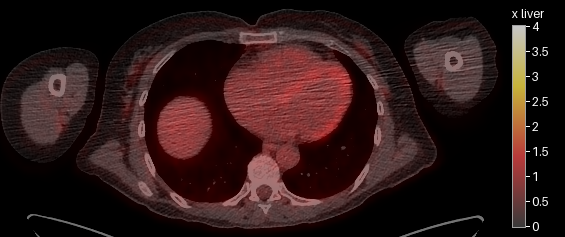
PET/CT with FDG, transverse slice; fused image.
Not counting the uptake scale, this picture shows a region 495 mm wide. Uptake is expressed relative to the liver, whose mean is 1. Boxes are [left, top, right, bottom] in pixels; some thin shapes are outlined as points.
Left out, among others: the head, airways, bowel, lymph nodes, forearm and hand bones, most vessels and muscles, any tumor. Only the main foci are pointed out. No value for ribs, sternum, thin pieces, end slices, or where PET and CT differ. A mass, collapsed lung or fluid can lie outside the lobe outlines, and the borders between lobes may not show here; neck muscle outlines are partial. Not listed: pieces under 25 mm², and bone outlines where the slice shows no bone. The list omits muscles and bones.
Lower chest and upper abdomen.
Anatomy and uptake:
Liver: [161, 105, 203, 152]; mean uptake on this slice 1.0 times the whole liver's mean
Left lower lobe: [284, 119, 377, 198]; mean uptake 0.3 times the liver's
Right lower lobe: [144, 104, 260, 201]; mean uptake 0.3 times the liver's
Right middle lobe: [146, 41, 244, 112]; mean uptake 0.2 times the liver's
Left upper lobe: [335, 50, 377, 126]; mean uptake 0.2 times the liver's
Myocardium: outline 324,60 340,63 348,72 350,104 336,127 328,133 319,138 301,138 300,132 314,131 334,116 345,91 343,79 334,68 323,68 302,87 289,93 280,107 278,94 304,69; mean uptake 1.1 times the liver's
Left atrium: [264, 112, 297, 136]; mean uptake 0.8 times the liver's
Right atrium: [224, 68, 276, 128]; mean uptake 0.8 times the liver's
Left ventricle: [281, 68, 344, 131]; mean uptake 0.8 times the liver's
Right ventricle: [252, 45, 323, 98]; mean uptake 0.8 times the liver's
Aorta: [276, 145, 300, 169]; mean uptake 0.8 times the liver's